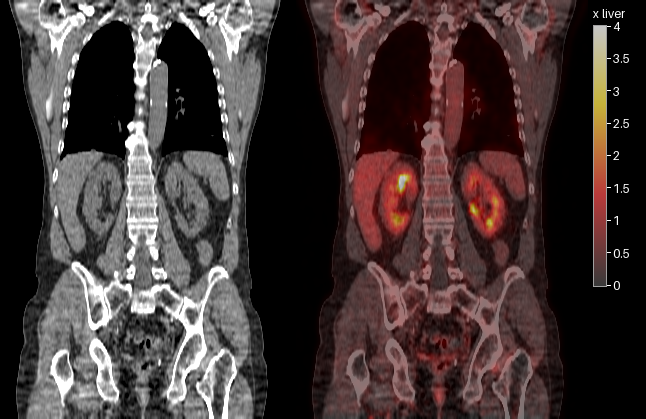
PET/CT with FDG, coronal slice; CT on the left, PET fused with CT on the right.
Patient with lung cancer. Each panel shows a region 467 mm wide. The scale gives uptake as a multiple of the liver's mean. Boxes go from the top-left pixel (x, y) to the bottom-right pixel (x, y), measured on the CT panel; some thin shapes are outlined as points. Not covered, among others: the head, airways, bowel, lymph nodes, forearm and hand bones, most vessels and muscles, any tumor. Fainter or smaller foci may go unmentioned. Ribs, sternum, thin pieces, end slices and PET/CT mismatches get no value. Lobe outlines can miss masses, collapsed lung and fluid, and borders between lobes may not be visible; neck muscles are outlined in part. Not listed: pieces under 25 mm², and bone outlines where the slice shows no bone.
The plane lies in the back part of the trunk.
Outlined structures:
Left kidney: (165, 163) to (208, 237); mean uptake 1.3 times the liver's
Right kidney: (83, 163) to (120, 234); mean uptake 1.3 times the liver's
Liver: (58, 153) to (101, 249); mean uptake on this slice 1.0 times the whole liver's mean
Left lower lobe: (158, 53) to (227, 155); mean uptake 0.3 times the liver's
Right lower lobe: (61, 75) to (134, 158); mean uptake 0.3 times the liver's
Left upper lobe: (159, 25) to (217, 102); mean uptake 0.2 times the liver's
Right upper lobe: (72, 22) to (133, 90); mean uptake 0.2 times the liver's
Spleen: (183, 150) to (229, 199); mean uptake 0.7 times the liver's
Aorta: (149, 63) to (167, 146); mean uptake 0.7 times the liver's
Left deep back muscles: (153, 0) to (166, 18); mean uptake 0.4 times the liver's
Right deep back muscles: (128, 0) to (142, 18); mean uptake 0.4 times the liver's
Right gluteus maximus: (45, 344) to (52, 355) and (43, 331) to (49, 340)
Left gluteus medius: (211, 278) to (246, 346); mean uptake 0.3 times the liver's
Right gluteus medius: (42, 269) to (82, 349); mean uptake 0.3 times the liver's
Left gluteus minimus: (203, 303) to (218, 346)
Left psoas: (158, 200) to (188, 284); mean uptake 0.2 times the liver's
Left iliopsoas: (187, 278) to (205, 299)
Right psoas: (102, 203) to (124, 271); mean uptake 0.3 times the liver's
Left ilium, acetabulum and ischium: outline (215, 266) (221, 266) (227, 272) (228, 277) (222, 277) (221, 280) (217, 281) (217, 284) (213, 285) (202, 310) (202, 337) (205, 344) (205, 352) (201, 356) (197, 368) (192, 368) (185, 375) (183, 399) (180, 399) (179, 402) (171, 402) (168, 399) (167, 391) (171, 384) (173, 369) (181, 344) (184, 343) (187, 334) (187, 328) (178, 318) (181, 306) (184, 297) (187, 300) (192, 300) (193, 303) (198, 303) (199, 300) (203, 299) (208, 287) (209, 272); mean uptake 0.3 times the liver's
Right ilium: (72, 263) to (107, 330); mean uptake 0.5 times the liver's
Right hip bone: (89, 338) to (118, 402); mean uptake 0.4 times the liver's
Sacrum: (104, 281) to (182, 318); mean uptake 0.4 times the liver's
Left clavicle: (200, 3) to (213, 15)
Right clavicle: (79, 3) to (93, 15); mean uptake 0.4 times the liver's
Left femur: (197, 350) to (235, 418); mean uptake 0.2 times the liver's
Right femur: (50, 350) to (72, 402); mean uptake 0.2 times the liver's
Left humerus: (224, 0) to (252, 33); mean uptake 0.2 times the liver's
Right humerus: (38, 0) to (66, 30); mean uptake 0.2 times the liver's
Left scapula: outline (209, 13) (214, 13) (218, 19) (223, 16) (227, 27) (231, 31) (239, 31) (238, 46) (236, 52) (231, 53) (230, 62) (219, 25) (208, 24) (206, 21) (206, 16); mean uptake 0.5 times the liver's
Right scapula: outline (77, 13) (83, 13) (85, 21) (80, 27) (72, 27) (69, 33) (66, 34) (58, 58) (56, 50) (54, 49) (52, 52) (49, 31) (59, 31) (63, 27) (66, 16) (76, 16) and (47, 94) to (51, 115); mean uptake 0.5 times the liver's
Vertebrae (parts of 15 levels): (145, 3) to (150, 15) and (168, 9) to (170, 12) and (141, 16) to (157, 21) and (130, 19) to (142, 30) and (152, 22) to (162, 30) and (136, 34) to (155, 52) and (134, 53) to (153, 68) and (135, 69) to (148, 80) and (136, 81) to (143, 87) and (127, 125) to (145, 143) and (127, 144) to (149, 158) and (127, 163) to (153, 177) and (127, 181) to (155, 199) and (127, 203) to (157, 221) and (128, 225) to (156, 243) and (127, 247) to (134, 259) and (149, 247) to (157, 259) and (114, 266) to (134, 277) and (151, 269) to (165, 277); mean uptake 0.6 times the liver's
Right ribs: (99, 13) to (111, 24) and (120, 19) to (127, 21) and (132, 31) to (136, 40) and (83, 34) to (90, 43) and (72, 53) to (78, 65) and (68, 72) to (73, 80) and (64, 88) to (69, 96) and (63, 103) to (68, 112) and (62, 119) to (66, 127) and (59, 141) to (62, 152) and (53, 169) to (56, 180) and (54, 206) to (57, 218)
Left ribs: outline (179, 13) (181, 13) (181, 15) (182, 16) (185, 16) (185, 18) (186, 19) (189, 19) (189, 21) (190, 22) (191, 22) (191, 24) (192, 25) (194, 25) (194, 27) (195, 28) (197, 28) (197, 33) (198, 34) (198, 40) (198, 38) (197, 37) (195, 37) (195, 34) (194, 33) (192, 33) (192, 31) (191, 30) (190, 30) (190, 28) (189, 27) (188, 27) (188, 25) (187, 24) (185, 24) (185, 22) (184, 21) (181, 21) (181, 19) (180, 18) (179, 18) and (165, 22) to (170, 27) and (157, 38) to (160, 43) and (209, 50) to (213, 58) and (214, 69) to (219, 77) and (218, 84) to (223, 93) and (219, 100) to (224, 108) and (221, 116) to (227, 124) and (223, 131) to (228, 143) and (228, 153) to (233, 165) and (233, 184) to (237, 193) and (228, 219) to (230, 227)
On PET there is increased uptake at (174, 203) to (182, 215), (190, 219) to (196, 227) and (197, 197) to (201, 205), in or next to the left kidney (brightest of these: peak uptake 3.4 times the liver's mean). On PET there is increased uptake at (97, 213) to (107, 224) and (100, 175) to (113, 193), in or next to the right kidney (highest among them: peak above 4 times the liver's mean, the top of the scale).